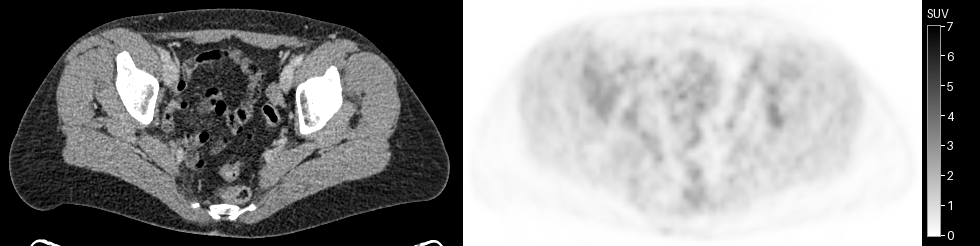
[18F]FDG PET/CT, transverse slice; left: CT; right: PET, darker meaning more uptake.
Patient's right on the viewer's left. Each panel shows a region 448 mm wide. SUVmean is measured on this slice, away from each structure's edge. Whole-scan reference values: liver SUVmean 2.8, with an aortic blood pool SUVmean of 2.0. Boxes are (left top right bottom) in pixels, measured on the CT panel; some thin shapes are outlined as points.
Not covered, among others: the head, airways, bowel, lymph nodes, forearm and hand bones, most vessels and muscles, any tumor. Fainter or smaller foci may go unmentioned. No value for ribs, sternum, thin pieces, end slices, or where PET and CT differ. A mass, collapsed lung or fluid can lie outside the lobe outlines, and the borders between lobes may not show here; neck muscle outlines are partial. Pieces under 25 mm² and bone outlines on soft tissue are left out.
Pelvis.
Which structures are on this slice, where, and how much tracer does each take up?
Structures:
- Left external iliac or femoral artery: (292 55 302 65)
- Right external iliac or femoral artery: (160 49 170 60)
- Left external iliac or femoral vein: (280 63 294 91); SUVmean about 1.7, below the liver
- Right external iliac or femoral vein: (163 58 177 85); SUVmean about 1.5, below the liver
- Left gluteus maximus: outline 386,134 388,159 379,169 321,186 274,213 263,211 266,195 304,164 355,141; SUVmean about 0.9
- Right gluteus maximus: outline 67,121 129,147 165,172 190,204 193,216 181,214 159,197 116,174 75,162 64,145; SUVmean about 0.8
- Left gluteus medius: (321 61 394 146); SUVmean about 1.1
- Right gluteus medius: (58 54 99 126) and (126 134 133 140); SUVmean about 1.1
- Left gluteus minimus: outline 351,64 359,90 356,108 347,122 328,133 328,127 346,99 348,67; SUVmean about 1.1
- Right gluteus minimus: (95 49 128 117); SUVmean about 1.2
- Left iliopsoas: (297 43 344 79); SUVmean about 1.2
- Right iliopsoas: (115 32 162 76); SUVmean about 1.0
- Left ilium and acetabulum: (297 66 342 134); SUVmean about 1.7
- Right ilium and acetabulum: (117 52 157 123); SUVmean about 2.2
- Sacrum: (209 204 254 219); SUVmean about 1.3